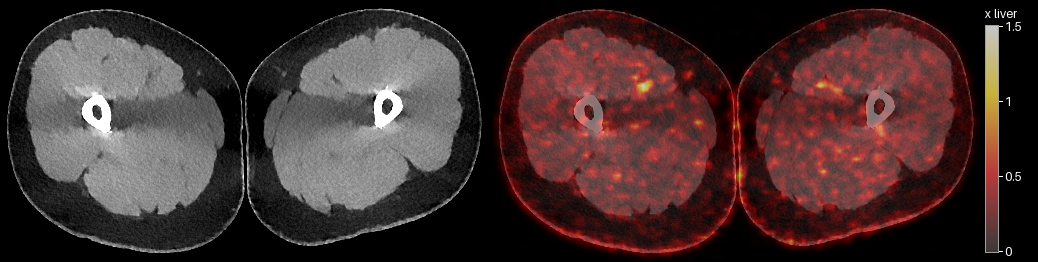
FDG PET/CT, axial view; left: CT; right: fused PET/CT.
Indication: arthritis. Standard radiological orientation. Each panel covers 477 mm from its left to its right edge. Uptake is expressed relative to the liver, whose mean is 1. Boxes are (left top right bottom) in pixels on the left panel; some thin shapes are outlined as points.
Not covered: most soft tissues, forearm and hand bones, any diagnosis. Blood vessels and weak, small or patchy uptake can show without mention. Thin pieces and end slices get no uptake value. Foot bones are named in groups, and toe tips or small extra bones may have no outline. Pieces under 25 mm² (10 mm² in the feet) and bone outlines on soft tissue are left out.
The slice passes through the thighs.
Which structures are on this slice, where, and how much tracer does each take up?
[{"structure": "left femur", "location": "(374 87 402 128)", "uptake": "about 0.2 x liver"}, {"structure": "right femur", "location": "(81 92 111 132)", "uptake": "about 0.2 x liver"}]
Focal uptake in the right thigh, at (145 81 158 91): peak above the display maximum of 1.5 x liver. Blood vessels and other physiologic uptake can look like this, as can disease.